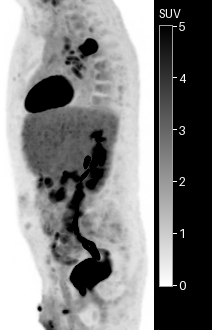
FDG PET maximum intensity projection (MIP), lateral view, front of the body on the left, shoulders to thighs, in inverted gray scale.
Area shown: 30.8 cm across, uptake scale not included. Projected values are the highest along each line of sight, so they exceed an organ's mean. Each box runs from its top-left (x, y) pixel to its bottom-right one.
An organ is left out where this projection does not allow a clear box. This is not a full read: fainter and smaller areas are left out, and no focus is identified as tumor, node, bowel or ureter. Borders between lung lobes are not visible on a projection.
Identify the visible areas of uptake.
| Structure | Location | Uptake |
|---|---|---|
| heart | (22, 71) to (79, 118) | peak over SUV 5, where the scale ends |
| liver | (19, 101) to (118, 199) | projected value about SUV 3.1 |
| urinary bladder | (67, 249) to (110, 296) | peak over SUV 5, where the scale ends |
| kidney region | (71, 123) to (113, 201) | peak over SUV 5, where the scale ends |
A focus of increased uptake lies at the level of the chest, at (76, 37) to (98, 58); peak over SUV 5, where the scale ends. A focus of increased uptake lies at the level of the chest, at (71, 66) to (81, 79); peak over SUV 5, where the scale ends. There is a focus of increased uptake at the level of the chest (peak SUV 4.9 in this picture), at (68, 55) to (78, 61). Focal uptake at the level of the chest, at (63, 43) to (69, 51): peak SUV 4.8 in this picture.
Further areas of uptake project over the abdomen or pelvis at (72, 206) to (100, 260), (48, 186) to (65, 201), (44, 177) to (52, 187), (65, 226) to (73, 233) and (108, 266) to (111, 276); highest among them: peak over SUV 5, where the scale ends.